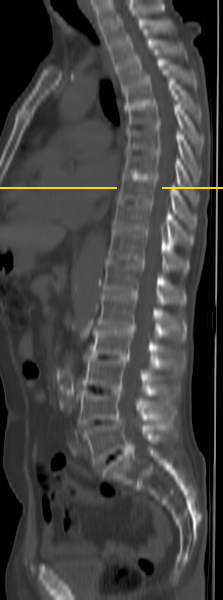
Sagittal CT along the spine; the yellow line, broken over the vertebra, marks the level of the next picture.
The slice is at T9.
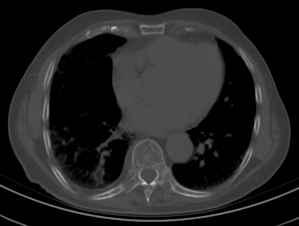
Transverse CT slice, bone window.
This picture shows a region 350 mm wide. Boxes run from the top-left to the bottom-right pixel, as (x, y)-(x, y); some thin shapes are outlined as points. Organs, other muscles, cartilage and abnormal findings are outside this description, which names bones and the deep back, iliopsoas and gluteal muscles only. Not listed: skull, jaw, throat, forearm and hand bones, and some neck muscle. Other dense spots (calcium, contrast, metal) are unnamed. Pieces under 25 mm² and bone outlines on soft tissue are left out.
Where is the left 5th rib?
At (239, 50)-(253, 71).
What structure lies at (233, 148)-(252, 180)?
Left 8th rib.
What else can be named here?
Right 5th rib: (44, 62)-(53, 86)
T9 vertebra: (123, 139)-(168, 192)
Right 7th rib: (43, 131)-(50, 154)
Right deep back muscles: (114, 190)-(143, 205)
Right 8th rib: (52, 167)-(73, 192)
Right 9th rib: (92, 185)-(123, 199)
Part of T8: (144, 189)-(152, 200)
Left 6th rib: (255, 86)-(261, 103)
Left 7th rib: (254, 116)-(259, 135)
Left 9th rib: outline (167, 170) (170, 177) (182, 188) (212, 193) (208, 196) (194, 197) (176, 192) (167, 179)
Sternum: (139, 23)-(164, 35)
Right 6th rib: (42, 100)-(47, 121)
Left deep back muscles: (152, 189)-(184, 204)